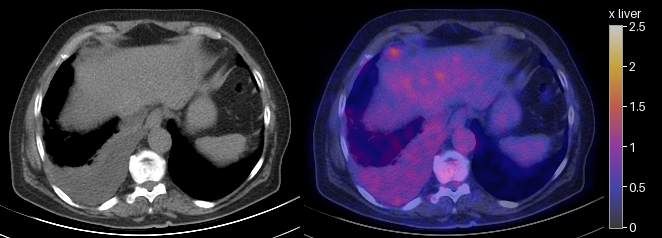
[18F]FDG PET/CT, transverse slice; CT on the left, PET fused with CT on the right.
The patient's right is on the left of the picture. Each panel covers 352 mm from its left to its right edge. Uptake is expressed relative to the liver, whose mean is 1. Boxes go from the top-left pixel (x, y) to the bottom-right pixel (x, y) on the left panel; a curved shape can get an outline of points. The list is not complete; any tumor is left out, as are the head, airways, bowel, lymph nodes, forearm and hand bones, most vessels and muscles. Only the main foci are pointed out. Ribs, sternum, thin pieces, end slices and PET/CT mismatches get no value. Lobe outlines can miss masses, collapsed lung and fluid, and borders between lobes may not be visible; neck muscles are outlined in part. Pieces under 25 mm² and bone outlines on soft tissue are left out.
Level of the lung bases and upper abdomen.
Outlined structures:
Liver: (74, 44) to (194, 121); mean uptake on this slice 0.9 times the whole liver's mean
Left lower lobe: (168, 121) to (262, 198); mean uptake 0.3 times the liver's
Right lower lobe: outline (55, 75) (71, 76) (66, 96) (54, 120) (60, 130) (90, 134) (116, 118) (112, 134) (90, 153) (83, 166) (68, 160) (50, 160) (47, 152) (42, 103); mean uptake 0.6 times the liver's
Right middle lobe: (56, 61) to (71, 76)
Left upper lobe: (238, 57) to (246, 66)
Spleen: (196, 134) to (245, 157); mean uptake 0.7 times the liver's
Stomach: (187, 95) to (215, 130); mean uptake 0.7 times the liver's
Aorta: (147, 127) to (172, 152); mean uptake 0.9 times the liver's
Inferior vena cava: (119, 102) to (140, 119); mean uptake 0.8 times the liver's
Left deep back muscles: (155, 197) to (191, 213); mean uptake 0.3 times the liver's
Right deep back muscles: (111, 198) to (146, 215); mean uptake 0.4 times the liver's
Vertebra: (130, 153) to (163, 183) and (127, 187) to (164, 202)
Right ribs: (35, 95) to (40, 115) and (37, 137) to (43, 160) and (53, 186) to (77, 206) and (100, 197) to (118, 209)
Left ribs: (254, 71) to (263, 87) and (265, 107) to (269, 125) and (249, 159) to (262, 178) and (194, 201) to (213, 207)